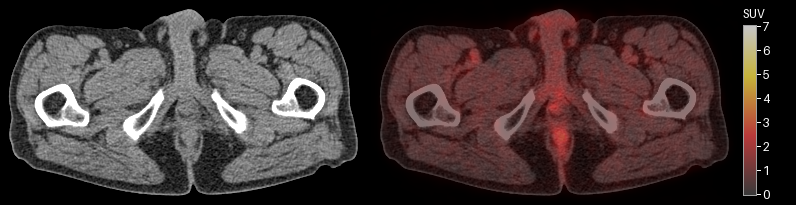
PET/CT with FDG, axial slice; left: CT; right: fused PET/CT.
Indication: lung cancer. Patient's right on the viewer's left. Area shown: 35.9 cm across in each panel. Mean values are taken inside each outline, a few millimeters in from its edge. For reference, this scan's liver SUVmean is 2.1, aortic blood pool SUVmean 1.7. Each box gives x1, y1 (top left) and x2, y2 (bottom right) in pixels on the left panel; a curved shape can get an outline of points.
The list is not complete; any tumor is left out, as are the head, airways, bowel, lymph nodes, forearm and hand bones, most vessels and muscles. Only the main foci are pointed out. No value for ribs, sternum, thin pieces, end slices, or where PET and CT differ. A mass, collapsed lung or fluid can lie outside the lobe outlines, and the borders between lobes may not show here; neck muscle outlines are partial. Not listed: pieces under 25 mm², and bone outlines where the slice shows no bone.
Pelvic level.
The left gluteus maximus is at x1=227 y1=126 x2=337 y2=181, SUVmean 0.7. Right gluteus maximus, x1=36 y1=134 x2=160 y2=182, SUVmean 0.6. Left inferior pubic (ischiopubic) ramus and ischium outline 214,89 224,102 246,118 246,128 240,133 230,127 219,113 211,97: SUVmean 0.5. The right inferior pubic (ischiopubic) ramus and ischium are at x1=124 y1=89 x2=163 y2=139, SUVmean 0.5. Left femur, x1=272 y1=78 x2=324 y2=118, SUVmean 0.5. Right femur, x1=35 y1=84 x2=88 y2=126, SUVmean 0.5.